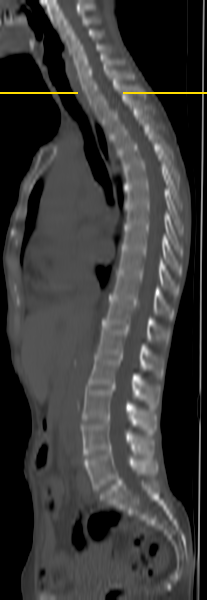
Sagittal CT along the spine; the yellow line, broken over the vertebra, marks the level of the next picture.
The line crosses the T1 vertebral body.
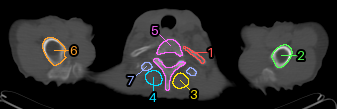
Transverse CT slice, bone window.
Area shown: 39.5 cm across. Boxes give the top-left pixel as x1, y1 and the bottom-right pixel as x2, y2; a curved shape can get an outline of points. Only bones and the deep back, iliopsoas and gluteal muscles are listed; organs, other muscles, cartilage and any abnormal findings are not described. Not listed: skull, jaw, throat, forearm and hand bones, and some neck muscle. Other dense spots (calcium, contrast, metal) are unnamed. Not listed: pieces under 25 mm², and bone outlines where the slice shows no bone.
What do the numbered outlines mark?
1: left rib 1
2: left humerus
3: left paraspinal muscles
4: right paraspinal muscles
5: T1
6: right humerus
7: T2
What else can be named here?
Right rib 1: x1=131 y1=41 x2=158 y2=56
Right clavicle: x1=73 y1=65 x2=80 y2=72
Left scapula: x1=264 y1=69 x2=274 y2=79
Right scapula: x1=49 y1=58 x2=71 y2=78